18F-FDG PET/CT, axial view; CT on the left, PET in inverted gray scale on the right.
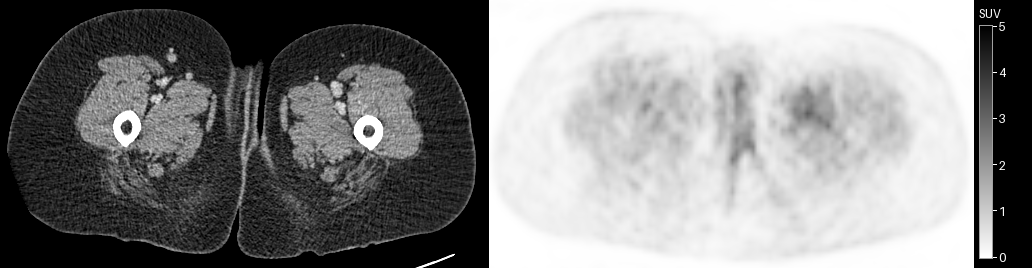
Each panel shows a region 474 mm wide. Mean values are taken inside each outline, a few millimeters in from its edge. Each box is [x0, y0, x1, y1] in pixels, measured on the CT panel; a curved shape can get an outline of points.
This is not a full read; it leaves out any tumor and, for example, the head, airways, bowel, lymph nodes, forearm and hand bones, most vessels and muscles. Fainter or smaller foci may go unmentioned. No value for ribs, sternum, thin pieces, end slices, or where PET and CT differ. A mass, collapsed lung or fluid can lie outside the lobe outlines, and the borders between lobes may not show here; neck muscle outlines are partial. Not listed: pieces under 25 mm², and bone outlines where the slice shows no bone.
Upper thighs.
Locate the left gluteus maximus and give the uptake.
At [341, 166, 374, 203]; SUVmean 0.7.
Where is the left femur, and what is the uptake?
At [354, 115, 382, 149]; SUVmean 0.8.
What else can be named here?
Right femur: [113, 110, 140, 146]; SUVmean 0.9
Right gluteus maximus: [107, 167, 150, 198]; SUVmean 0.7